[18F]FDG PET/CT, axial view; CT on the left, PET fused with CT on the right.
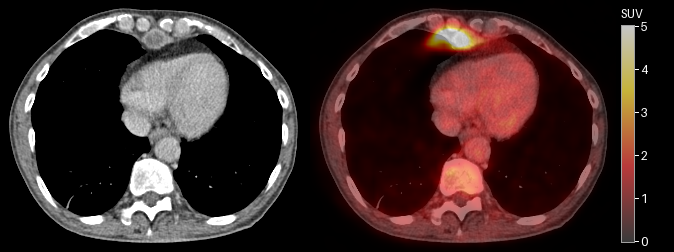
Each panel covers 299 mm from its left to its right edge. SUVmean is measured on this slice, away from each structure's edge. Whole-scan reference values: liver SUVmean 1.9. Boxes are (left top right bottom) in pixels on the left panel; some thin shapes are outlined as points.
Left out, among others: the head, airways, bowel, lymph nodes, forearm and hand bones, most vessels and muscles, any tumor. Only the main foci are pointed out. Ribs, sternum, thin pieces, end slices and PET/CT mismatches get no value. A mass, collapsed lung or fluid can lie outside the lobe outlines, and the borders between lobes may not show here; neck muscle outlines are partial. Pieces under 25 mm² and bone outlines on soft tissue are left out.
The slice passes through the chest.
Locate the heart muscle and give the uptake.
Outline 202,52 212,53 226,67 229,102 209,131 193,135 177,128 168,111 168,101 180,69; mean SUV 1.7, similar to the liver.
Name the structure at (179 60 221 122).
Left ventricle, mean SUV 1.6, below the liver.
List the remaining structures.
Middle lobe of the right lung: (31 30 142 114); mean SUV 0.3, well below the liver
Right atrium: (119 83 158 120); mean SUV 1.4, below the liver
Right ribs: (66 35 78 45) and (36 64 47 80) and (25 95 33 111) and (30 129 35 151) and (37 178 55 206) and (82 215 102 223)
Vertebra: (131 160 172 196) and (120 201 170 223); mean SUV 2.0
Right paraspinal muscles: (103 215 146 234); mean SUV 0.9
Aorta: (154 138 179 162); mean SUV 1.7, similar to the liver
Right ventricle: (133 52 196 108); mean SUV 1.3, below the liver
Lower lobe of the right lung: (33 100 149 216); mean SUV 0.4, well below the liver
Upper lobe of the left lung: outline 200,35 212,36 223,46 244,56 258,67 273,91 250,95 230,105 230,73 225,61 199,39; mean SUV 0.4, well below the liver
Left paraspinal muscles: (156 215 204 237); mean SUV 0.9
IVC: (123 113 150 135); mean SUV 1.3, below the liver
Lower lobe of the left lung: (174 92 281 216); mean SUV 0.4, well below the liver
Left ribs: (232 45 239 52) and (259 63 272 79) and (277 90 287 108) and (282 124 287 143) and (265 166 279 191) and (207 217 233 223)
Focal uptake in the chest, near the midline, next to the middle lobe of the right lung, at (118 25 166 49): peak above the display maximum of SUV 5.